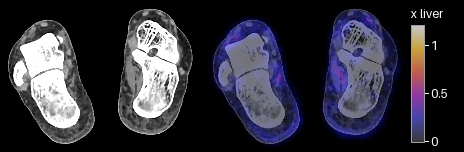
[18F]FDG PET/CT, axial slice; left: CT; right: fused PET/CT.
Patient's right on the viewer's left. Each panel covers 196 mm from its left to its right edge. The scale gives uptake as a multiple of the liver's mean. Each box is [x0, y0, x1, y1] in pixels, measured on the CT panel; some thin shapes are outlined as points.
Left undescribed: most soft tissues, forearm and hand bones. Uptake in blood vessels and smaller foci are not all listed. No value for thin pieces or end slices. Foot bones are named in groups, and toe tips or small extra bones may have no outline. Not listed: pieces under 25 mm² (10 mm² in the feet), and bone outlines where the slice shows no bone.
The slice passes through the ankles or feet.
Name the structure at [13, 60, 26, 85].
Right fibula.
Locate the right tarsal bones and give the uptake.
At [21, 32, 78, 127]; mean uptake 0.1 times the liver's.
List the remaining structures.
Left tarsal bones: [133, 20, 178, 117]; mean uptake 0.1 times the liver's